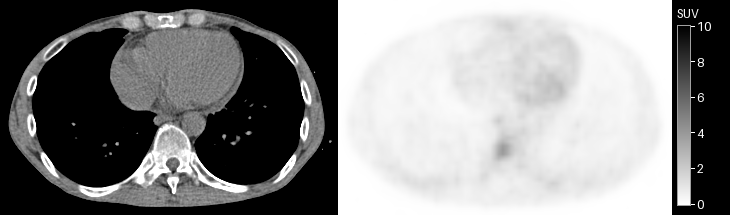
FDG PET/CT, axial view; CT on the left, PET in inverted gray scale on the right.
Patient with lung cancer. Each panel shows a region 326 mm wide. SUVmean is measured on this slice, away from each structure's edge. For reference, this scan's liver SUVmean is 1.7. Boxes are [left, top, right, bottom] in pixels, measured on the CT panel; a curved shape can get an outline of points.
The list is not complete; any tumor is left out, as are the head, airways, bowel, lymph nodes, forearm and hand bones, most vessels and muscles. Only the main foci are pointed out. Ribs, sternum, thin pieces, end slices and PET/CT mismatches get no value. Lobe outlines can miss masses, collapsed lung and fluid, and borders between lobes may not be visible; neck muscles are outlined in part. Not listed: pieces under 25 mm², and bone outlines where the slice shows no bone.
Thoracic level.
| Structure | Location | Uptake |
|---|---|---|
| left lower lobe | [196, 73, 303, 183] | SUVmean about 0.6, well below the liver |
| right lower lobe | [33, 73, 156, 186] | SUVmean about 0.5, well below the liver |
| right middle lobe | [37, 29, 126, 86] | SUVmean about 0.4, well below the liver |
| left upper lobe | [231, 29, 295, 91] | SUVmean about 0.3, well below the liver |
| myocardium | outline 216,32 230,33 240,42 243,74 226,98 212,104 201,104 197,101 220,92 233,77 236,52 227,38 210,41 173,76 172,84 168,83 167,73 193,45 | SUVmean about 1.6, similar to the liver |
| left atrium | [168, 85, 196, 106] | SUVmean about 1.5, similar to the liver |
| right atrium | [111, 58, 163, 104] | SUVmean about 0.9, below the liver |
| left ventricle | [173, 39, 235, 100] | SUVmean about 1.6, similar to the liver |
| right ventricle | [134, 29, 213, 75] | SUVmean about 1.1, below the liver |
| aorta | [182, 112, 206, 135] | SUVmean about 1.1, below the liver |
| inferior vena cava | [122, 96, 153, 109] | - |
| left deep back muscles | [177, 179, 221, 203] | SUVmean about 0.8 |
| right deep back muscles | [124, 181, 167, 203] | SUVmean about 0.6 |
| sternum | [152, 16, 179, 27] | - |
| vertebrae (parts of two levels) | [142, 126, 191, 185] and [168, 177, 177, 193] | SUVmean about 2.2 |
| right ribs | [44, 42, 64, 60] and [27, 76, 36, 95] and [28, 115, 35, 135] and [42, 153, 58, 177] and outline 148,154 153,162 137,182 131,177 118,188 103,195 90,195 80,189 80,186 101,189 120,184 136,172 | - |
| left ribs | [282, 47, 297, 64] and [301, 81, 310, 104] and [301, 118, 307, 140] and outline 193,154 212,175 246,189 228,191 204,182 191,163 and [273, 155, 295, 183] | - |